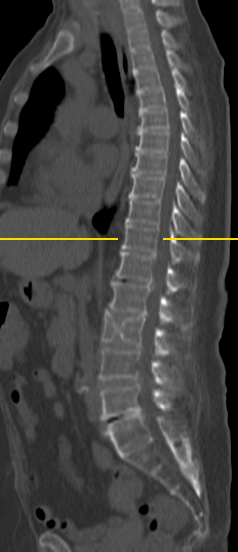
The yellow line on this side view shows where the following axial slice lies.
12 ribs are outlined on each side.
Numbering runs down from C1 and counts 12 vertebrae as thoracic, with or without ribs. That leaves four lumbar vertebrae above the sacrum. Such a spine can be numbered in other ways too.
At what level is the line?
The line crosses the T11 vertebral body.
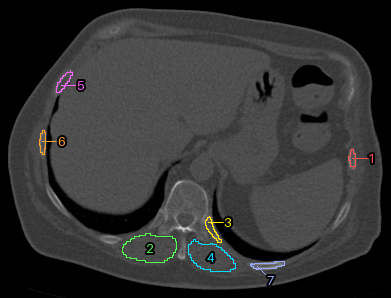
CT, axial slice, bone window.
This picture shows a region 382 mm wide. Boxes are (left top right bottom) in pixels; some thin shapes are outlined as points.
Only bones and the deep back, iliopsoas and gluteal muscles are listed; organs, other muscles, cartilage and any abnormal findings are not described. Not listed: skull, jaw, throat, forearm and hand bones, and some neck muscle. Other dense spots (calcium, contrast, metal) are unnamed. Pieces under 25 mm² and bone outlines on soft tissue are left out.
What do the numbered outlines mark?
1: left rib 8
2: right paraspinal muscles
3: left rib 11
4: left paraspinal muscles
5: right rib 7
6: right rib 8
7: left rib 10
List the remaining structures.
Part of T10: (177 239 184 258)
T11: (157 179 207 240)
Left rib 9: (333 201 350 228)
Right rib 9: (45 184 67 214)
Right rib 10: (99 235 119 243)
Right rib 11: (152 210 164 226)